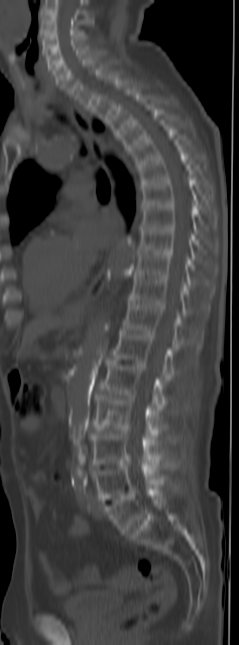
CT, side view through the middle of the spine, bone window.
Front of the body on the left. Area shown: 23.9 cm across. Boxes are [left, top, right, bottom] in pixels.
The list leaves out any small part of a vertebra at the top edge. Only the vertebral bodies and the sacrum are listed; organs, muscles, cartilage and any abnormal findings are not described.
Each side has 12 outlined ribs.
Numbering runs down from C1 and counts 12 vertebrae as thoracic, with or without ribs. That leaves six lumbar vertebrae above the sacrum. Other ways of numbering can give other names.
Vertebral bodies, top to bottom:
C2: [41, 0, 58, 14] (cut by the top edge)
C3: [41, 15, 56, 34]
C4: [42, 35, 58, 49]
C5: [47, 50, 61, 65]
C6: [54, 65, 67, 79]
C7: [63, 78, 76, 90]
T1: [77, 88, 94, 105]
T2: [94, 95, 114, 116]
T3: [110, 110, 129, 130]
T4: [122, 124, 145, 149]
T5: [132, 140, 158, 164]
T6: [139, 160, 168, 184]
T7: [143, 183, 174, 204]
T8: [143, 205, 174, 224]
T9: [141, 230, 172, 254]
T10: [137, 250, 169, 276]
T11: [131, 278, 166, 304]
T12: [125, 300, 161, 334]
L1: [115, 333, 151, 365]
L2: [102, 360, 138, 394]
L3: [95, 395, 130, 429]
L4: [94, 435, 127, 464]
L5: [94, 465, 129, 499]
L6: [109, 505, 141, 529]
Sacrum and coccyx: [124, 510, 204, 629]